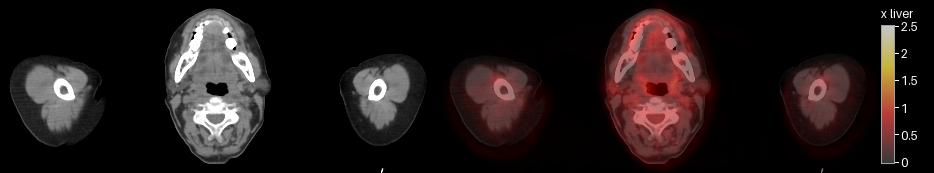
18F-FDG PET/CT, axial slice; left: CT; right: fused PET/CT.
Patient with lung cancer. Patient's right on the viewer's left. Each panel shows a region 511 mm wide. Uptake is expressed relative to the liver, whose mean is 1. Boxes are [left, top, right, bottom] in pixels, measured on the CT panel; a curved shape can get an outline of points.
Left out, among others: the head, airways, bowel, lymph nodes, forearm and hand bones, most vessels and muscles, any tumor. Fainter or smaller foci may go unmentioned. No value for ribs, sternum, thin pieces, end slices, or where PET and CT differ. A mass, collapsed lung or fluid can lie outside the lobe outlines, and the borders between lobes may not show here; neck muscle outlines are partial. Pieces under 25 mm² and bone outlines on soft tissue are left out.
Level of the upper cervical spine.
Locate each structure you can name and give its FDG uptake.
The left humerus is at [369, 79, 386, 100], mean uptake 0.4 times the liver's. Right humerus [54, 79, 73, 99]: mean uptake 0.4 times the liver's. The cervical vertebrae (parts of two levels) are at [210, 97, 220, 102] and [193, 103, 238, 139].